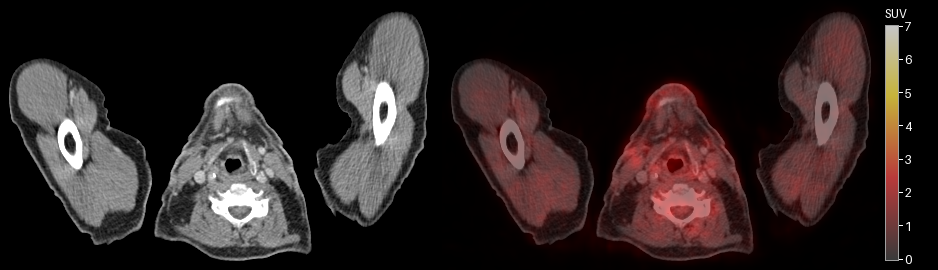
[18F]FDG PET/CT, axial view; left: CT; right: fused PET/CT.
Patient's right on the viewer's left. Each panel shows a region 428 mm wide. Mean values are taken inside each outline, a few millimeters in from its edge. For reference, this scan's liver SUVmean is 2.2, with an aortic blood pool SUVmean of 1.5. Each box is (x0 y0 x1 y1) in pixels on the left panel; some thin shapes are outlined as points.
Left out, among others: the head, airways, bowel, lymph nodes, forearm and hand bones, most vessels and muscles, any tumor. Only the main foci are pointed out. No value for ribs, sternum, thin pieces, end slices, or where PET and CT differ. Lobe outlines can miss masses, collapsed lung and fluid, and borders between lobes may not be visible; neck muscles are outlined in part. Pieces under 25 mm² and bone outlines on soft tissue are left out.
Level of the middle cervical spine.
| Structure | Location | Uptake |
|---|---|---|
| left deep back muscles (part) | (249 224 259 235) | - |
| left humerus | (373 81 395 146) | SUVmean about 0.5 |
| right humerus | (58 119 82 170) | SUVmean about 0.6 |
| cervical vertebrae (parts of two levels) | (232 184 244 189) and (209 188 268 226) | SUVmean about 1.5 |